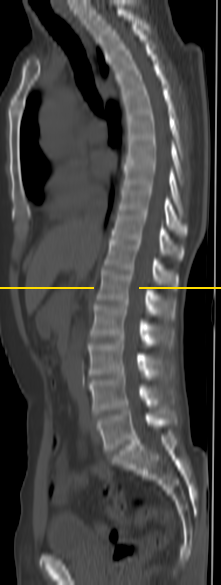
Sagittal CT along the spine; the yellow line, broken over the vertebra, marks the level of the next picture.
Level: L1.
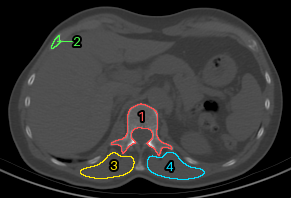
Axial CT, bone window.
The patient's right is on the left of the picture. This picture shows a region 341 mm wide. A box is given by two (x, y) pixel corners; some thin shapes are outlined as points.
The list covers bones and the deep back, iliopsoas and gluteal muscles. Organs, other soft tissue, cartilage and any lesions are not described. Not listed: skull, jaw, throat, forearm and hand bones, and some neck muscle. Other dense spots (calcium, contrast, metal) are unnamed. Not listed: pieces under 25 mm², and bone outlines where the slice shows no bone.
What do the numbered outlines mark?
1: L1 vertebra
2: right 7th rib
3: right deep back muscles
4: left deep back muscles
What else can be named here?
Part of T12: (136, 161)-(143, 170)
Left 7th rib: (249, 41)-(256, 49)
Left 8th rib: (265, 72)-(270, 83)
Left 9th rib: (265, 99)-(269, 109)
Left 10th rib: (257, 128)-(263, 138)
Left 11th rib: (223, 160)-(235, 166)
Left 12th rib: (185, 158)-(198, 164)
Right 8th rib: (28, 74)-(34, 84)
Right 9th rib: (25, 97)-(29, 106)
Right 10th rib: (26, 126)-(30, 137)
Right 11th rib: (51, 158)-(64, 165)
Right 12th rib: (87, 157)-(99, 163)
Right psoas: (116, 123)-(121, 133)